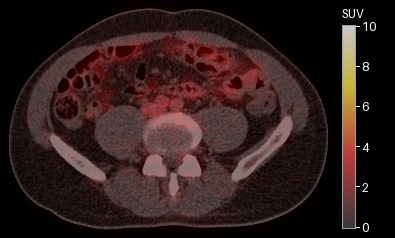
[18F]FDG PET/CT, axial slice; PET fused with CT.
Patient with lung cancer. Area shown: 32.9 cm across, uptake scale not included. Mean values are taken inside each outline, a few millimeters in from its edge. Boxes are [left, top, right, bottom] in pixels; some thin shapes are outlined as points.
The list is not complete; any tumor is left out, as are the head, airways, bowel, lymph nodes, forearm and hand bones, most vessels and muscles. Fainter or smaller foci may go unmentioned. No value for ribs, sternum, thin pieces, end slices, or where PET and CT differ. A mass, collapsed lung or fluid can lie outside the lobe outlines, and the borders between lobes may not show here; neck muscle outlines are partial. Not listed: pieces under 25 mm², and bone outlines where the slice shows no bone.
Lower abdomen, at the iliac crests.
Anatomy and uptake:
- Left common iliac artery: [170, 98, 183, 110]
- Right common iliac artery: [155, 94, 168, 107]
- Left deep back muscles: [181, 168, 232, 214]; SUVmean 0.6
- Right deep back muscles: [107, 170, 166, 214]; SUVmean 0.6
- Left psoas: [198, 107, 245, 149]; SUVmean 0.6
- Right psoas: [96, 107, 143, 155]; SUVmean 0.6
- Left ilium: outline 289,114 292,126 283,143 246,177 233,181 232,173 238,162 262,147; SUVmean 0.9
- Right ilium: outline 49,133 54,133 65,145 94,164 105,175 105,180 93,180 65,160 53,147; SUVmean 0.8
- Vertebrae (parts of two levels): outline 179,113 197,124 200,130 200,140 197,143 193,144 195,136 186,124 175,121 164,121 163,123 158,121 158,119 165,118 167,114 and [142, 154, 160, 174] and [184, 154, 200, 175] and [147, 162, 165, 175] and [179, 162, 195, 175] and [170, 175, 177, 194]